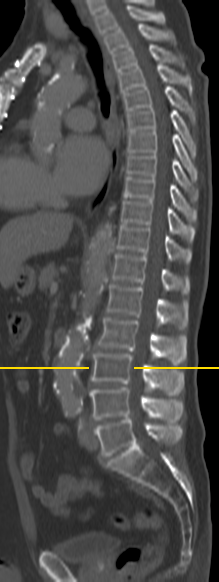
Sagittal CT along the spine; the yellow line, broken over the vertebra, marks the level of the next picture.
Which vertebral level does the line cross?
Level: L3.
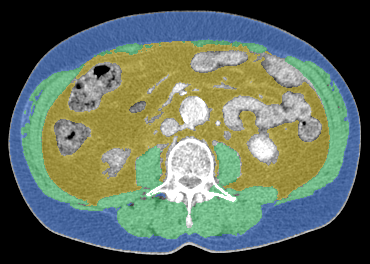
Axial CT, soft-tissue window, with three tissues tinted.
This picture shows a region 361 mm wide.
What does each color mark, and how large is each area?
Green: skeletal muscle, 135 cm²
Yellow: visceral fat, 212 cm²
Blue: subcutaneous fat, 180 cm²